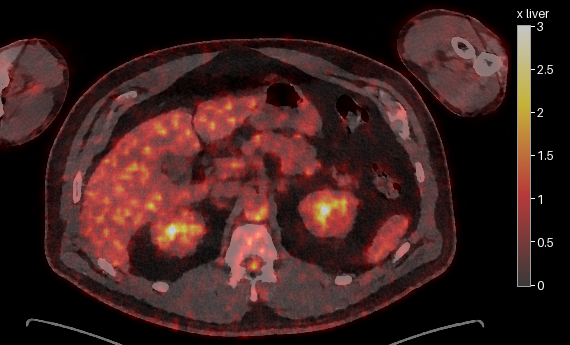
18F-FDG PET/CT, transverse slice; fused image.
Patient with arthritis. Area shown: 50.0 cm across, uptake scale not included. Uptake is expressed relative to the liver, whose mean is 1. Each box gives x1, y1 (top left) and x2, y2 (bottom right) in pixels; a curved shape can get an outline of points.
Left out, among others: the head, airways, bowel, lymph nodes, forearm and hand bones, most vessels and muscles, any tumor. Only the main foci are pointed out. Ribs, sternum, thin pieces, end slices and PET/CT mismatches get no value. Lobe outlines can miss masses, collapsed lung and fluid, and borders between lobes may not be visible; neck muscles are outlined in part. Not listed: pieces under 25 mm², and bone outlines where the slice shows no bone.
The slice passes through the abdomen.
The left adrenal gland is at x1=276 y1=178 x2=292 y2=191. Gallbladder, x1=161 y1=150 x2=189 y2=180, mean uptake 0.3 times the liver's. Left kidney, x1=299 y1=189 x2=360 y2=239, mean uptake 1.4 times the liver's. The right kidney is at x1=147 y1=210 x2=205 y2=254, mean uptake 1.4 times the liver's. Liver x1=81 y1=111 x2=208 y2=269 and x1=195 y1=97 x2=252 y2=137: mean uptake on this slice 1.0 times the whole liver's mean. Pancreas x1=241 y1=131 x2=317 y2=173 and x1=338 y1=175 x2=349 y2=183 and x1=224 y1=155 x2=240 y2=160: mean uptake 0.7 times the liver's. Spleen x1=371 y1=217 x2=407 y2=262: mean uptake 1.0 times the liver's. Stomach, x1=245 y1=80 x2=320 y2=133, mean uptake 0.4 times the liver's. The aorta is at x1=244 y1=195 x2=268 y2=219, mean uptake 1.0 times the liver's. Inferior vena cava x1=212 y1=181 x2=240 y2=197: mean uptake 0.5 times the liver's. Portal and splenic vein, x1=216 y1=160 x2=243 y2=177 and x1=282 y1=161 x2=300 y2=174, mean uptake 0.9 times the liver's. Left deep back muscles, x1=261 y1=268 x2=340 y2=312, mean uptake 0.2 times the liver's. The right deep back muscles are at x1=166 y1=275 x2=248 y2=318, mean uptake 0.2 times the liver's. Vertebrae (parts of two levels) x1=224 y1=224 x2=277 y2=286 and x1=250 y1=290 x2=257 y2=300: mean uptake 0.8 times the liver's. Right ribs: x1=74 y1=173 x2=80 y2=201 and x1=98 y1=258 x2=114 y2=275 and x1=152 y1=282 x2=168 y2=291. Left ribs: x1=400 y1=131 x2=408 y2=137 and x1=415 y1=162 x2=424 y2=181 and x1=394 y1=242 x2=408 y2=261 and x1=335 y1=276 x2=351 y2=284.
On PET there is increased uptake at x1=318 y1=203 x2=330 y2=222, in or next to the left kidney (peak above 3 times the liver's mean, the top of the scale). Increased uptake in or close to the right kidney lies at x1=166 y1=224 x2=185 y2=238; peak above 3 times the liver's mean, the top of the scale.